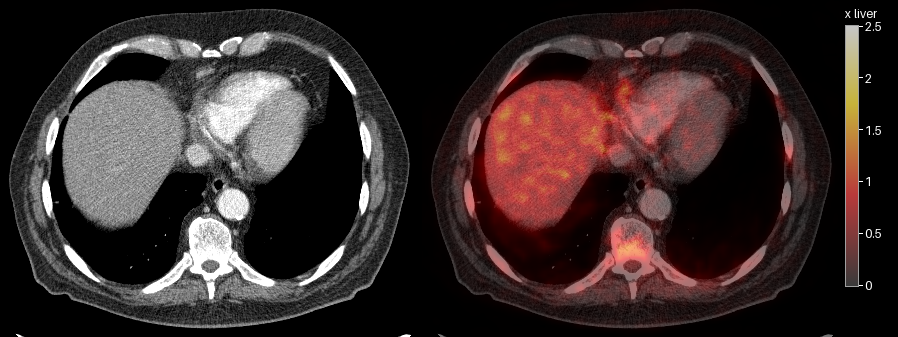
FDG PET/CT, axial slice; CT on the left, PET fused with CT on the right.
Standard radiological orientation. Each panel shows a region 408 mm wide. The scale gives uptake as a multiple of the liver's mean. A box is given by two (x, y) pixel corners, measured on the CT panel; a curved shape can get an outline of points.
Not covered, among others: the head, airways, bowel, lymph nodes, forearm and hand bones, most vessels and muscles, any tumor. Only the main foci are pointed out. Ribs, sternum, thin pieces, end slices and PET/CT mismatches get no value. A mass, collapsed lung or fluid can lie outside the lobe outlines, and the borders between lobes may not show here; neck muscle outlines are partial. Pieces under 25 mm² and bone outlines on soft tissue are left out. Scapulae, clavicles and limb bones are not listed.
Level of the lung bases and upper abdomen.
[{"structure": "liver", "location": "(63, 82)-(183, 225)", "uptake": "here 0.9 times the whole liver's mean"}, {"structure": "left lower lobe", "location": "(244, 149)-(360, 277)", "uptake": "mean uptake 0.1 times the liver's"}, {"structure": "right lower lobe", "location": "outline (64, 120) (60, 140) (64, 191) (71, 207) (96, 231) (114, 232) (135, 225) (170, 174) (198, 174) (205, 178) (200, 202) (181, 218) (174, 261) (165, 273) (145, 282) (107, 279) (85, 261) (62, 233) (53, 208) (50, 181) (56, 138)", "uptake": "mean uptake 0.1 times the liver's"}, {"structure": "right middle lobe", "location": "outline (127, 54) (152, 55) (165, 60) (168, 65) (155, 79) (130, 77) (102, 83) (73, 105) (85, 84) (107, 64)", "uptake": "mean uptake 0.1 times the liver's"}, {"structure": "left upper lobe", "location": "(301, 72)-(362, 159)", "uptake": "mean uptake 0.0 times the liver's"}, {"structure": "myocardium", "location": "(241, 86)-(309, 174)", "uptake": "mean uptake 0.3 times the liver's"}, {"structure": "right atrium", "location": "(184, 109)-(221, 150)", "uptake": "mean uptake 0.6 times the liver's"}, {"structure": "right ventricle", "location": "(206, 71)-(289, 137)", "uptake": "mean uptake 0.4 times the liver's"}, {"structure": "aorta", "location": "(218, 189)-(249, 219)", "uptake": "mean uptake 0.2 times the liver's"}, {"structure": "inferior vena cava", "location": "(186, 145)-(211, 165)"}, {"structure": "left deep back muscles", "location": "(216, 277)-(271, 299)", "uptake": "mean uptake 0.3 times the liver's"}, {"structure": "right deep back muscles", "location": "(158, 277)-(206, 301)", "uptake": "mean uptake 0.2 times the liver's"}, {"structure": "vertebrae (parts of two levels)", "location": "(189, 217)-(231, 279) and (207, 282)-(214, 297)", "uptake": "mean uptake 0.8 times the liver's"}, {"structure": "right ribs", "location": "(76, 58)-(104, 91) and (47, 118)-(57, 153) and (42, 181)-(51, 216) and (65, 246)-(98, 281) and outline (186, 254) (189, 255) (191, 262) (176, 280) (158, 290) (151, 292) (146, 290) (152, 283) (174, 269)"}, {"structure": "left ribs", "location": "(330, 58)-(355, 94) and (361, 125)-(369, 157) and (359, 183)-(368, 214) and outline (339, 248) (342, 248) (342, 253) (328, 270) (312, 281) (299, 285) (299, 283) (312, 277) (319, 266) and outline (234, 252) (253, 271) (268, 278) (271, 284) (259, 284) (245, 278) (230, 261)"}]